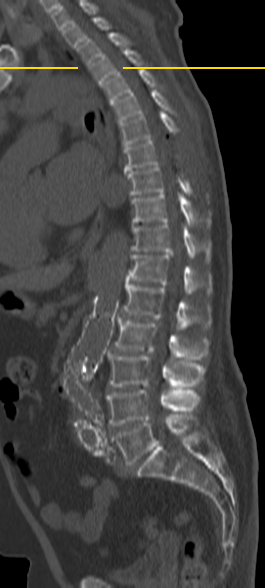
Sagittal CT along the spine; the yellow line, broken over the vertebra, marks the level of the next picture.
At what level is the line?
Level: T4.
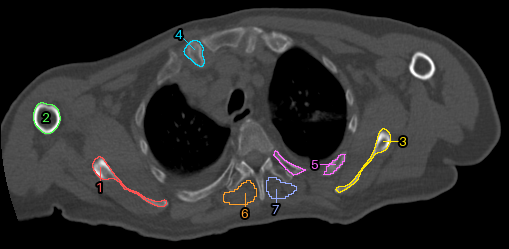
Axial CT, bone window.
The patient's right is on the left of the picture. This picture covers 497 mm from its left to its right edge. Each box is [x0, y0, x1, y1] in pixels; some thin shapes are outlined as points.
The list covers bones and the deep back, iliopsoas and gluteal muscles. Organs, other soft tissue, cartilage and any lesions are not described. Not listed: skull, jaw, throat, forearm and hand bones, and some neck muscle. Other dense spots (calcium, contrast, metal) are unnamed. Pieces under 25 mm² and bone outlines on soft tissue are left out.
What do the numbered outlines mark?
1: right scapula
2: right humerus
3: left scapula
4: right clavicle
5: left 5th rib
6: right deep back muscles
7: left deep back muscles
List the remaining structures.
T4 vertebra: [238, 123, 273, 154] and [255, 175, 263, 199]
Part of T5: [228, 162, 253, 190] and [261, 159, 291, 181]
Left 1st rib: [266, 32, 293, 53]
Left 2nd rib: [323, 57, 336, 71]
Left 3rd rib: [346, 89, 353, 105]
Left 4th rib: [349, 115, 356, 133]
Right 1st rib: [157, 52, 179, 84]
Right 2nd rib: [135, 102, 143, 125]
Right 3rd rib: [140, 140, 146, 153]
Right 4th rib: [152, 168, 165, 182]
Right 5th rib: outline 233,158 234,167 226,184 218,186 196,201 186,201 178,196 178,192 199,191 214,182
Sternum: [201, 27, 245, 50]
Left clavicle: [244, 30, 259, 52]
Left humerus: [408, 51, 434, 79]